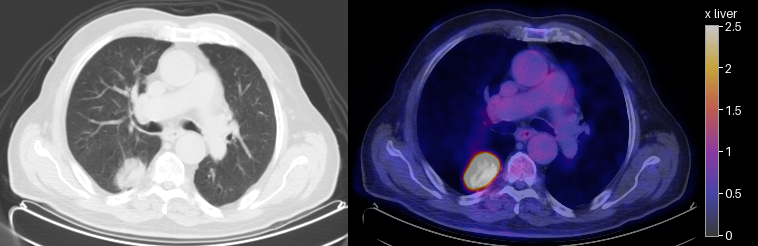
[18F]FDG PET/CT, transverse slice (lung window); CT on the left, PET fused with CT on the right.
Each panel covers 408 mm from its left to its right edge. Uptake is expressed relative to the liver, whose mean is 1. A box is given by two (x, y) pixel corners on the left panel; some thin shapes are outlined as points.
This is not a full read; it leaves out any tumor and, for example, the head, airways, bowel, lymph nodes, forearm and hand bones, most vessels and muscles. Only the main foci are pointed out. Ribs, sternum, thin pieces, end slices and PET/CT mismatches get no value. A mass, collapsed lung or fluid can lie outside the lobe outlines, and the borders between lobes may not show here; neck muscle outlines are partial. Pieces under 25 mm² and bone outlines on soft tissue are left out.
The slice passes through the chest.
Lower lobe of the left lung (193, 159)-(249, 207): about 0.2 x liver. The lower lobe of the right lung is at (78, 142)-(114, 192) and (133, 133)-(160, 159), about 0.2 x liver. The upper lobe of the left lung is at (199, 44)-(276, 186), about 0.2 x liver. Upper lobe of the right lung (65, 36)-(172, 160) and (136, 131)-(145, 135): about 0.2 x liver. The aorta is at (160, 50)-(194, 85) and (175, 133)-(205, 163), about 0.7 x liver. Pulmonary artery, outline (200, 74) (209, 75) (214, 82) (211, 107) (222, 131) (222, 148) (218, 152) (213, 151) (205, 140) (195, 108) (187, 107) (165, 115) (153, 115) (146, 110) (149, 103) (183, 89), about 0.8 x liver. The left paraspinal muscles are at (169, 200)-(195, 218), about 0.5 x liver. Right paraspinal muscles (135, 196)-(161, 213): about 0.6 x liver. The left scapula is at outline (299, 156) (304, 156) (306, 161) (295, 164) (286, 174) (283, 186) (272, 196) (251, 208) (250, 206) (254, 202) (266, 199) (282, 185) (283, 178) (291, 163). The right scapula is at outline (37, 141) (56, 162) (62, 177) (71, 186) (85, 192) (88, 197) (72, 188) (59, 176) (55, 163) (48, 156) (41, 155) (36, 151) (35, 143). The sternum is at (170, 27)-(196, 40). The vertebrae (parts of two levels) are at (155, 153)-(183, 185) and outline (154, 186) (164, 191) (179, 189) (192, 202) (181, 196) (173, 196) (164, 200) (154, 192) (144, 197) (139, 196) (140, 193) (147, 192) and (162, 204)-(166, 213), about 0.8 x liver. Right ribs: outline (106, 39) (87, 59) (70, 82) (69, 80) (82, 57) (95, 45) and (73, 166)-(93, 193) and (108, 192)-(130, 204). The left ribs are at (273, 93)-(282, 159) and (239, 190)-(257, 209) and (196, 196)-(220, 216).
A focus of increased uptake lies in the right lung field, in or next to the lower lobe of the right lung, at (111, 152)-(148, 190); peak above the display maximum of 2.5 x liver.